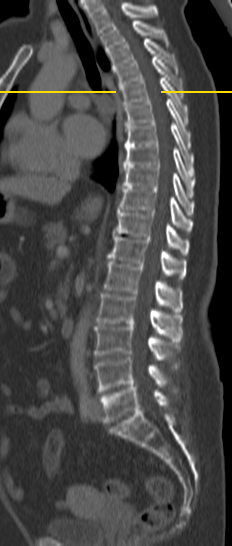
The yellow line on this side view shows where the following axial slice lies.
The slice is at T5.
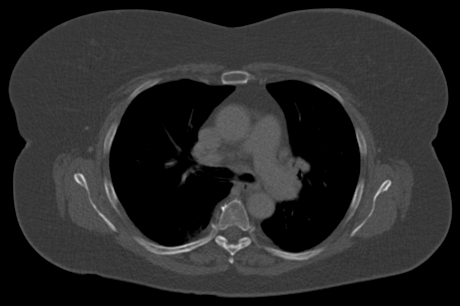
Axial CT, bone window.
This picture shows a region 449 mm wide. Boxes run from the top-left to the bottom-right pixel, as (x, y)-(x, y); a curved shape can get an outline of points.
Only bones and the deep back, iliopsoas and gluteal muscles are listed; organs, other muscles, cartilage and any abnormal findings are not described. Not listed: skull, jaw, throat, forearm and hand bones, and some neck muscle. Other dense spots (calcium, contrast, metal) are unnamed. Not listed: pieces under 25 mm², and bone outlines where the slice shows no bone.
On this slice:
- T5 vertebra: (218, 200)-(249, 230) and (215, 238)-(251, 254)
- Part of T6: (216, 235)-(226, 240)
- Left 3rd rib: (315, 81)-(343, 103)
- Left 4th rib: (356, 129)-(366, 156)
- Left 5th rib: (346, 181)-(363, 222)
- Left 6th rib: (263, 246)-(321, 259) and (252, 228)-(256, 241)
- Right 3rd rib: (128, 80)-(158, 99)
- Right 4th rib: (104, 124)-(115, 154)
- Right 5th rib: (105, 180)-(118, 213)
- Right 6th rib: outline (213, 224) (215, 233) (212, 238) (191, 250) (178, 253) (155, 253) (136, 239) (141, 238) (147, 243) (164, 248) (175, 248) (206, 237)
- Sternum: (222, 71)-(249, 84)
- Left scapula: (352, 180)-(391, 234)
- Right scapula: (74, 173)-(115, 229)
- Left deep back muscles: (238, 248)-(271, 267)
- Right deep back muscles: (192, 246)-(226, 267)